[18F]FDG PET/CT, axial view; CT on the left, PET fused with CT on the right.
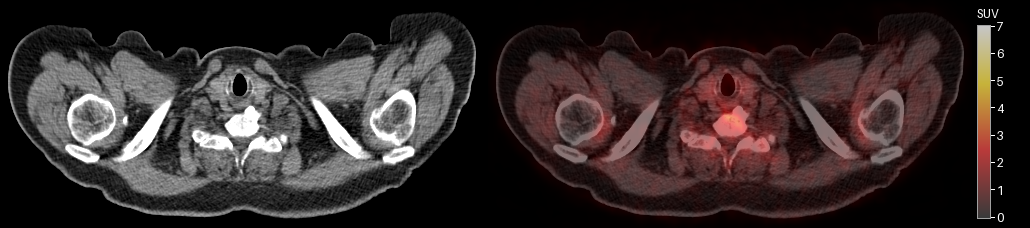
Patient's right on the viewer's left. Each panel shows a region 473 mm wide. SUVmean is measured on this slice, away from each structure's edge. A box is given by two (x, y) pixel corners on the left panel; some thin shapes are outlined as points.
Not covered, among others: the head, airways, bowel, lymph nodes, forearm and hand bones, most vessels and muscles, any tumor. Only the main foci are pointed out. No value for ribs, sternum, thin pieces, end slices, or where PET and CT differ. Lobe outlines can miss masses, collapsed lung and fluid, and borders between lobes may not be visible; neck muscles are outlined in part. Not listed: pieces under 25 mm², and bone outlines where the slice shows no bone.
Level of the thoracic inlet.
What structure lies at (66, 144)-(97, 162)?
Right scapula, SUVmean about 0.4.
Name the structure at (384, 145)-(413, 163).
Left scapula, SUVmean about 0.2.
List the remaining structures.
Left thyroid lobe: (255, 79)-(266, 101)
Right humerus: (67, 94)-(115, 145); SUVmean about 0.4
Right deep back muscles: (202, 151)-(232, 176); SUVmean about 0.8
Left rib: (280, 136)-(285, 141)
Left humerus: (370, 89)-(415, 146); SUVmean about 0.4
Right rib: (193, 130)-(206, 141)
Right thyroid lobe: (211, 79)-(226, 109)
Vertebrae (parts of two levels): (225, 110)-(259, 135) and (200, 134)-(232, 148) and (249, 137)-(281, 152) and (236, 154)-(246, 164); SUVmean about 2.4
Left clavicle: outline (312, 98) (325, 107) (367, 155) (356, 156) (336, 142); SUVmean about 0.5
Right clavicle: outline (168, 99) (169, 106) (149, 143) (138, 153) (116, 160) (126, 143); SUVmean about 0.6
Left deep back muscles: (246, 151)-(276, 178); SUVmean about 0.9